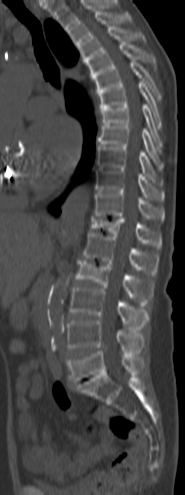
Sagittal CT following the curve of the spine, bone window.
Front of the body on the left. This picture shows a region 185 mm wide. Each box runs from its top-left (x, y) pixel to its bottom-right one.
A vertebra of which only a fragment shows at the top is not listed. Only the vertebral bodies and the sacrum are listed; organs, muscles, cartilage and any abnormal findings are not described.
[{"structure": "C7", "location": "(47, 0) to (63, 12) (only partly shown)"}, {"structure": "T1", "location": "(59, 11) to (74, 25)"}, {"structure": "T2", "location": "(69, 24) to (87, 42)"}, {"structure": "T3", "location": "(79, 39) to (99, 57)"}, {"structure": "T4", "location": "(88, 53) to (111, 73)"}, {"structure": "T5", "location": "(95, 70) to (119, 89)"}, {"structure": "T6", "location": "(100, 88) to (125, 107)"}, {"structure": "T7", "location": "(103, 108) to (127, 122)"}, {"structure": "T8", "location": "(101, 126) to (128, 144)"}, {"structure": "T9", "location": "(98, 147) to (125, 167)"}, {"structure": "T10", "location": "(97, 171) to (123, 188)"}, {"structure": "T11", "location": "(95, 195) to (122, 214)"}, {"structure": "T12", "location": "(92, 219) to (118, 231)"}, {"structure": "L1", "location": "(85, 234) to (115, 260)"}, {"structure": "L2", "location": "(78, 263) to (108, 282)"}, {"structure": "L3", "location": "(70, 288) to (104, 314)"}, {"structure": "L4", "location": "(68, 321) to (100, 347)"}, {"structure": "L5", "location": "(69, 353) to (103, 379)"}, {"structure": "sacrum and coccyx", "location": "(77, 369) to (158, 470)"}]